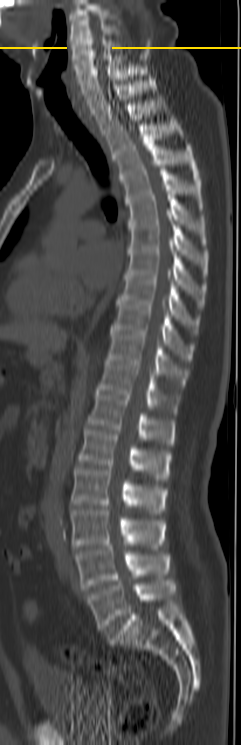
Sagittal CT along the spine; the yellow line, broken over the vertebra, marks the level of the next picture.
The line crosses the C4 vertebral body.
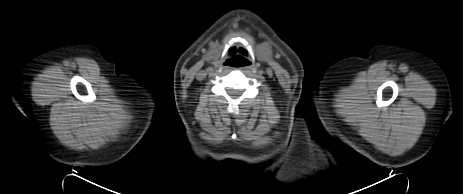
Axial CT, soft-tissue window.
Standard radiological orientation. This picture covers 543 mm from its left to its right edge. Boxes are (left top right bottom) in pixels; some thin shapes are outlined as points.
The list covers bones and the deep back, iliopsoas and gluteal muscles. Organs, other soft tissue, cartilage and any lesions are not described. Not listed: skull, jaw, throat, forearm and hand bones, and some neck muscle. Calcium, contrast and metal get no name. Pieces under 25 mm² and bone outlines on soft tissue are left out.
[{"structure": "C4 vertebra", "location": "(212 71 259 113)"}, {"structure": "left humerus", "location": "(377 81 398 106)"}, {"structure": "right humerus", "location": "(70 76 94 101)"}]